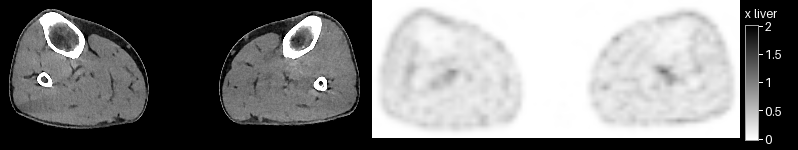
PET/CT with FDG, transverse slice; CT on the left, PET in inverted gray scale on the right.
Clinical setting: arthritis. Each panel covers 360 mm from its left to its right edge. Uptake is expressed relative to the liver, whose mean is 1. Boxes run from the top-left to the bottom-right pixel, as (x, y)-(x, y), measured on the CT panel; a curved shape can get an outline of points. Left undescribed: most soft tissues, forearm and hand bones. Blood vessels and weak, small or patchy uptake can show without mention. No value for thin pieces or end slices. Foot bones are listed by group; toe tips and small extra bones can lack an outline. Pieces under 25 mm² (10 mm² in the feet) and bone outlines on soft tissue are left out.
The slice passes through the lower legs.
[{"structure": "left fibula", "location": "(315, 75)-(326, 90)"}, {"structure": "right fibula", "location": "(37, 72)-(51, 87)"}, {"structure": "left tibia", "location": "(283, 14)-(322, 59)", "uptake": "mean uptake 0.1 times the liver's"}, {"structure": "right tibia", "location": "(40, 11)-(84, 57)", "uptake": "mean uptake 0.1 times the liver's"}]